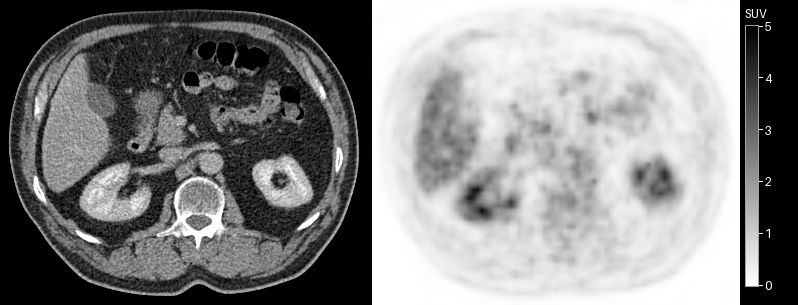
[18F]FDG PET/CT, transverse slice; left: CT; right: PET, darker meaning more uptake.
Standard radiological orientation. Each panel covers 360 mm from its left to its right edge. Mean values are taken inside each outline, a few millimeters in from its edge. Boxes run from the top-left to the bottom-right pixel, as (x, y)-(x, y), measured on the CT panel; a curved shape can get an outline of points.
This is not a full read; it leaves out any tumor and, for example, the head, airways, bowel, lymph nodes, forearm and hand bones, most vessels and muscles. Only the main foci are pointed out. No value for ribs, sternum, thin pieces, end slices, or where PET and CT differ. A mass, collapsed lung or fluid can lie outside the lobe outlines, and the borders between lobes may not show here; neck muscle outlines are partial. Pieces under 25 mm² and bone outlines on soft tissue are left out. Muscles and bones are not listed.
The slice passes through the abdomen.
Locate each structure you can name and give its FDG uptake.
Left adrenal gland at (233, 139)-(243, 142). The gallbladder is at (87, 83)-(115, 116), SUVmean 1.0. Left kidney (253, 156)-(312, 207): SUVmean 2.5. Right kidney (79, 163)-(150, 221): SUVmean 2.8. The liver is at (42, 54)-(109, 191), SUVmean 2.2. The pancreas is at (156, 105)-(186, 144), SUVmean 1.6. The stomach is at (144, 92)-(158, 105). Aorta (199, 152)-(223, 173): SUVmean 1.9. Inferior vena cava, (159, 146)-(187, 161), SUVmean 1.5.
Increased uptake in or close to the right kidney lies at (96, 188)-(107, 200) and (107, 208)-(113, 213); brightest of these: peak SUV 4.8 in this picture.